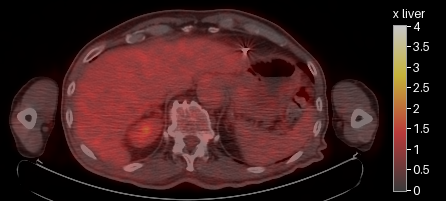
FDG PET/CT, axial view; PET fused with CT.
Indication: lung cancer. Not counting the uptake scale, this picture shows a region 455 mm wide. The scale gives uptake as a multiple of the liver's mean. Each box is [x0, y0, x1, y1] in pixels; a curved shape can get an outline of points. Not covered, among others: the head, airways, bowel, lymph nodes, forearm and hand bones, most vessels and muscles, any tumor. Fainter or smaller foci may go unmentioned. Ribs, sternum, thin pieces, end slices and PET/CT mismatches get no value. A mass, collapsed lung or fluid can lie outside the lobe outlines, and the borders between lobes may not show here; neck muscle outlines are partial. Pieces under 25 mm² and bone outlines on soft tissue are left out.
Abdominal level.
Structures:
- Right adrenal gland: [148, 106, 160, 112]
- Right kidney: [129, 118, 160, 146]; mean uptake 1.4 times the liver's
- Liver: [73, 39, 237, 163]; mean uptake on this slice 1.0 times the whole liver's mean
- Left lower lobe: [299, 63, 312, 79]
- Spleen: [234, 112, 312, 162]; mean uptake 0.8 times the liver's
- Stomach: [230, 57, 298, 120]; mean uptake 0.6 times the liver's
- Aorta: [197, 78, 224, 107]; mean uptake 0.9 times the liver's
- Left deep back muscles: [196, 159, 241, 177]; mean uptake 0.4 times the liver's
- Right deep back muscles: [142, 157, 182, 177]; mean uptake 0.4 times the liver's
- Left humerus: [351, 109, 371, 127]; mean uptake 0.2 times the liver's
- Right humerus: [18, 108, 36, 128]; mean uptake 0.2 times the liver's
- Vertebrae (parts of two levels): [168, 102, 213, 159] and [182, 150, 202, 170]; mean uptake 0.7 times the liver's
- Right ribs: [83, 48, 100, 62] and [68, 82, 74, 94] and [66, 110, 71, 125] and [81, 145, 95, 158] and [123, 164, 141, 170]
- Left ribs: [308, 62, 316, 75] and [316, 98, 321, 110] and [313, 121, 320, 135] and [214, 135, 218, 140] and [288, 151, 302, 162] and [248, 168, 264, 172]